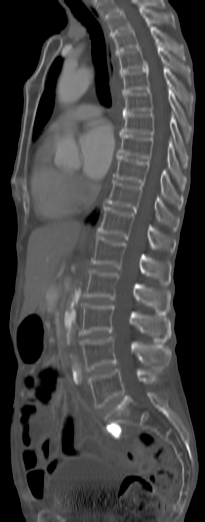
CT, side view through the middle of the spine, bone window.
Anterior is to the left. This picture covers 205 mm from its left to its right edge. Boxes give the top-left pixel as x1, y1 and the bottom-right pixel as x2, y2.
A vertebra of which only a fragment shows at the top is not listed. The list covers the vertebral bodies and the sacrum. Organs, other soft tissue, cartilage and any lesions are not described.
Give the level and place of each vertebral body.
[{"structure": "T2", "location": "x1=99 y1=0 x2=116 y2=14 (cut by the top edge)"}, {"structure": "T3", "location": "x1=107 y1=15 x2=128 y2=31"}, {"structure": "T4", "location": "x1=114 y1=33 x2=137 y2=49"}, {"structure": "T5", "location": "x1=119 y1=51 x2=144 y2=69"}, {"structure": "T6", "location": "x1=123 y1=72 x2=147 y2=89"}, {"structure": "T7", "location": "x1=126 y1=93 x2=152 y2=110"}, {"structure": "T8", "location": "x1=124 y1=114 x2=153 y2=134"}, {"structure": "T9", "location": "x1=121 y1=135 x2=152 y2=158"}, {"structure": "T10", "location": "x1=117 y1=159 x2=147 y2=182"}, {"structure": "T11", "location": "x1=109 y1=183 x2=141 y2=207"}, {"structure": "T12", "location": "x1=101 y1=210 x2=133 y2=236"}, {"structure": "L1", "location": "x1=95 y1=239 x2=125 y2=266"}, {"structure": "L2", "location": "x1=87 y1=273 x2=117 y2=296"}, {"structure": "L3", "location": "x1=82 y1=306 x2=111 y2=332"}, {"structure": "L4", "location": "x1=82 y1=339 x2=114 y2=368"}, {"structure": "L5", "location": "x1=91 y1=372 x2=123 y2=405"}, {"structure": "sacrum and coccyx", "location": "x1=104 y1=390 x2=191 y2=512"}]